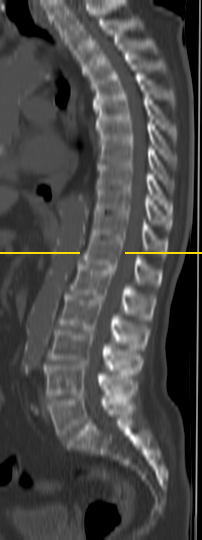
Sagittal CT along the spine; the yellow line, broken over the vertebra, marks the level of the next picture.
The line crosses the T12 vertebral body.
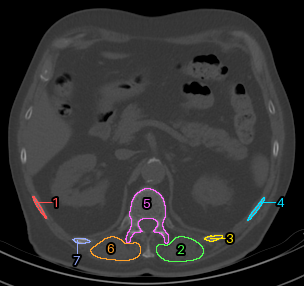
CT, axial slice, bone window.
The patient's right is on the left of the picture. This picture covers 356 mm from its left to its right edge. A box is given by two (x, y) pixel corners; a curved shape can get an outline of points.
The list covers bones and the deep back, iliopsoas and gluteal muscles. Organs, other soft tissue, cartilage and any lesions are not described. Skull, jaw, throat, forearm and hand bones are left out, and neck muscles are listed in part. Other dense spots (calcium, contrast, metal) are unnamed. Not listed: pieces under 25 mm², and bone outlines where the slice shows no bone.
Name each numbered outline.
1: right 10th rib
2: left deep back muscles
3: left 11th rib
4: left 10th rib
5: T12 vertebra
6: right deep back muscles
7: right 11th rib
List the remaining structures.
Part of T11: (143, 246)-(153, 257)
Left 8th rib: (269, 101)-(274, 113)
Left 9th rib: (273, 141)-(278, 156)
Right 8th rib: (25, 107)-(31, 119)
Right 9th rib: (21, 148)-(25, 163)
Right 12th rib: (121, 218)-(128, 227)